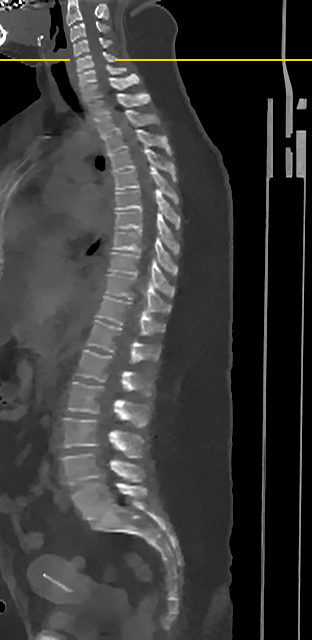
Sagittal CT along the spine; the yellow line, broken over the vertebra, marks the level of the next picture.
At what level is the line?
Level: C5.
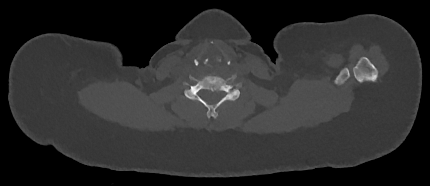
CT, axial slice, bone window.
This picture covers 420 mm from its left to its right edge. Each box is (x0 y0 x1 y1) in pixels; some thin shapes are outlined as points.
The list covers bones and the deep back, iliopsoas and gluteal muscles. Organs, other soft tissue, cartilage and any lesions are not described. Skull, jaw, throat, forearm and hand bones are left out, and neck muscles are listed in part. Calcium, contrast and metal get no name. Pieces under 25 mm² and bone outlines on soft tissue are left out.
[{"structure": "C5 vertebra", "location": "outline 208,75 223,80 234,75 234,83 240,84 229,86 227,91 198,89 194,92 204,103 216,106 234,89 239,90 236,100 224,100 217,107 216,119 206,117 208,109 202,103 185,97 185,90 192,89 183,83 191,86 197,83 189,77 202,80"}, {"structure": "left clavicle", "location": "(332 67 349 83)"}, {"structure": "left scapula", "location": "(353 57 379 85)"}, {"structure": "left deep back muscles (part)", "location": "(220 105 241 123)"}]